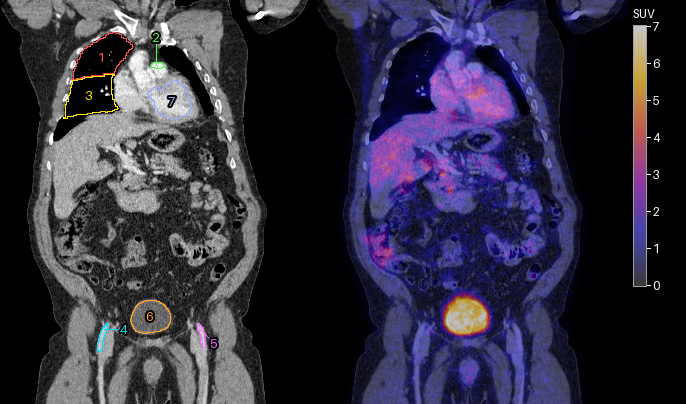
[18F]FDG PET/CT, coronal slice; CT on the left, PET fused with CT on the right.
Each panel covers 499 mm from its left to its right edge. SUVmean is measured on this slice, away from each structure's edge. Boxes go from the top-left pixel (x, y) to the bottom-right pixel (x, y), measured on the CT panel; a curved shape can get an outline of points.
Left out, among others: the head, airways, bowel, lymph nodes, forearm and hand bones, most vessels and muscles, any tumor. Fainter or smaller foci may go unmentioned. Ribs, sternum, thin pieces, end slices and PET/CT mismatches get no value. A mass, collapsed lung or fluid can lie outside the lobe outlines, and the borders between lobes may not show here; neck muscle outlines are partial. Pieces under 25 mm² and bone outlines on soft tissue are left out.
The plane lies in the middle of the trunk.
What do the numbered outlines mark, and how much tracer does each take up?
1: upper lobe of the right lung, mean SUV 0.5, well below the liver
2: pulmonary artery
3: middle lobe of the right lung, mean SUV 0.5, well below the liver
4: right femoral artery
5: left femoral artery
6: bladder, peak above the display maximum of SUV 7
7: left ventricle, mean SUV 2.6, above the liver
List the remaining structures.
Liver: outline (112, 113) (123, 113) (135, 123) (149, 122) (166, 126) (144, 131) (138, 136) (131, 136) (130, 138) (135, 141) (134, 148) (127, 146) (128, 137) (112, 143) (97, 144) (98, 156) (96, 161) (106, 160) (114, 169) (102, 178) (88, 179) (77, 187) (71, 194) (75, 203) (74, 208) (64, 218) (56, 217) (53, 208) (55, 192) (52, 179) (54, 143) (70, 132) (77, 124) (85, 121) (89, 115); mean SUV 2.1
Lower lobe of the right lung: (53, 115) to (84, 139); mean SUV 0.7, well below the liver
Upper lobe of the left lung: outline (168, 46) (179, 49) (191, 63) (196, 76) (203, 84) (212, 106) (212, 113) (205, 112) (200, 98) (190, 83) (190, 79) (160, 54) (160, 48); mean SUV 0.3, well below the liver
Pancreas: (152, 154) to (189, 178) and (122, 171) to (143, 189); mean SUV 1.9, similar to the liver
Stomach with its contents: (148, 127) to (184, 152); mean SUV 0.9, below the liver
Heart muscle: outline (165, 74) (182, 76) (189, 84) (198, 104) (198, 113) (191, 120) (173, 124) (157, 120) (150, 114) (147, 97) (153, 102) (156, 111) (163, 117) (179, 119) (190, 113) (192, 107) (190, 96) (178, 80) (172, 79) (162, 88) (157, 88) (155, 85) (157, 79); mean SUV 2.1, similar to the liver
Right atrium: (112, 68) to (143, 112); mean SUV 2.3, similar to the liver
Top of the right ventricular outflow tract or start of the pulmonary artery: (151, 68) to (167, 78)
Aorta: (129, 51) to (151, 90); mean SUV 2.2, similar to the liver
Left femoral vein: (190, 330) to (199, 347)
Right femoral vein: (104, 329) to (112, 352); mean SUV 1.1, below the liver
IVC: (124, 113) to (131, 116)
Portal or splenic vein: outline (116, 142) (119, 144) (121, 151) (134, 160) (135, 166) (142, 170) (144, 174) (136, 173) (122, 166) (120, 157) (114, 151) (101, 146) (103, 144) (114, 145) and (153, 169) to (162, 174); mean SUV 2.2, similar to the liver
Left iliopsoas muscle: (214, 307) to (228, 328)
Right iliopsoas muscle: (88, 322) to (91, 326)
Left clavicle: (161, 22) to (168, 34)
Right clavicle: (115, 10) to (136, 35); mean SUV 1.2
Sternum: (159, 35) to (164, 43) and (151, 31) to (156, 36)
Right ribs: (110, 26) to (125, 32) and (92, 36) to (98, 41) and (77, 47) to (81, 53) and (70, 61) to (75, 67) and (66, 77) to (70, 84) and (63, 93) to (67, 100) and (56, 116) to (61, 120) and (49, 134) to (52, 143) and (47, 162) to (50, 168)
Left ribs: (171, 39) to (174, 43) and (183, 49) to (187, 56) and (196, 61) to (201, 69) and (204, 74) to (208, 81) and (210, 87) to (215, 94) and (214, 100) to (220, 112) and (219, 116) to (223, 120) and (225, 130) to (229, 139) and (230, 159) to (234, 167)